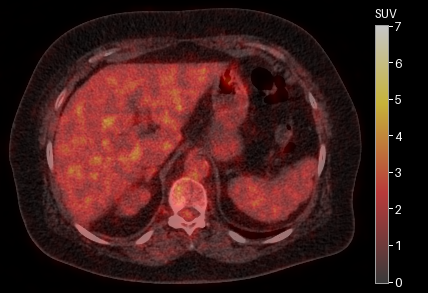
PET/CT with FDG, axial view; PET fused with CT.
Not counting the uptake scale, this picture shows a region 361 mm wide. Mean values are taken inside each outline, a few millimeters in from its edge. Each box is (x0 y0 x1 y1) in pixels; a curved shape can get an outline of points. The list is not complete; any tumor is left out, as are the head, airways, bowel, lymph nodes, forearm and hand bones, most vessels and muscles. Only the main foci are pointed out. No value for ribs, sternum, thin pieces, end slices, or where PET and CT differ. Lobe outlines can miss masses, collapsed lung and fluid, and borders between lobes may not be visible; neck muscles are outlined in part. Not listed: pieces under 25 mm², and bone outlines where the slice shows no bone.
Abdominal level.
The right adrenal is at (139 167 157 181). Right kidney, (119 187 149 215), mean SUV 2.0. Liver (54 62 227 223): mean SUV 2.4. Lower lobe of the left lung: (244 232 269 237). Spleen (227 156 315 222): mean SUV 2.0. The stomach with its contents is at (202 70 249 160), mean SUV 1.6. Aorta (184 155 209 178): mean SUV 2.3. The IVC is at (142 150 166 166), mean SUV 1.9. Portal or splenic vein: (128 106 147 135) and (113 136 124 143). The left paraspinal muscles are at (195 230 246 260), mean SUV 0.7. Right paraspinal muscles (131 232 184 262): mean SUV 1.0. The vertebra is at (168 178 207 234), mean SUV 2.5. Right ribs at (54 90 64 109) and (47 142 52 169) and (76 226 109 243) and (138 230 152 242). Left ribs at (308 93 317 108) and (318 146 324 175) and (262 230 291 243) and (228 232 244 242).